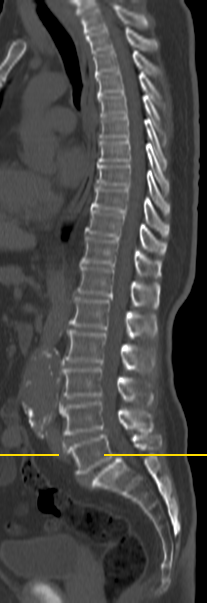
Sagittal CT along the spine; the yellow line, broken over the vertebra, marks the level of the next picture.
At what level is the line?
The line crosses the L5 vertebral body.
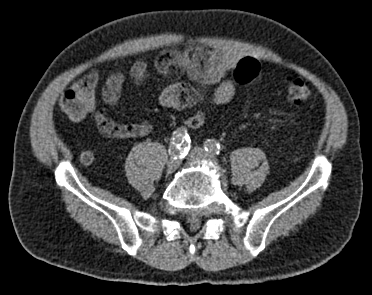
Axial CT, soft-tissue window.
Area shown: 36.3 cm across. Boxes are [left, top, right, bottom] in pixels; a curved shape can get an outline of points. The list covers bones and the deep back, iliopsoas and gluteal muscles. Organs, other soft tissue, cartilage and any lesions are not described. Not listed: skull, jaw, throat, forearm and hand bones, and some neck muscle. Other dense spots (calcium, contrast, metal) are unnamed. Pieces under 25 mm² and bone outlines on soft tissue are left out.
| Structure | Location |
|---|---|
| L5 vertebra | [164, 166, 238, 213] and [204, 228, 215, 238] and [170, 231, 178, 239] |
| left ilium | outline 316,154 325,156 331,165 326,185 279,213 266,231 263,249 252,255 245,247 244,237 253,214 291,196 306,181 |
| right ilium | outline 61,160 69,160 78,181 93,196 129,211 141,239 135,255 130,255 122,247 111,219 56,181 55,170 |
| sacrum | [133, 211, 157, 232] and [233, 213, 248, 227] and [162, 219, 178, 230] and [212, 219, 223, 224] |
| left deep back muscles | [199, 237, 243, 269] |
| right deep back muscles | [144, 236, 188, 267] |
| left gluteus medius | [269, 190, 323, 241] |
| right gluteus medius | outline 62,190 106,217 114,228 115,242 105,241 73,218 59,198 |
| left psoas | [230, 148, 266, 187] |
| left iliacus | outline 307,166 308,173 305,178 291,192 268,204 259,204 259,200 283,188 |
| right psoas | [127, 142, 166, 190] |
| right iliacus | [87, 183, 124, 202] |